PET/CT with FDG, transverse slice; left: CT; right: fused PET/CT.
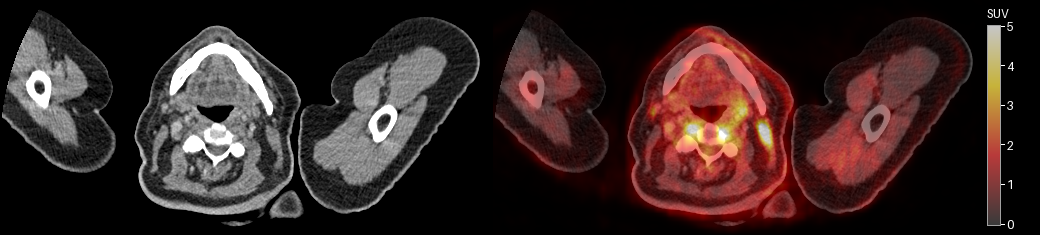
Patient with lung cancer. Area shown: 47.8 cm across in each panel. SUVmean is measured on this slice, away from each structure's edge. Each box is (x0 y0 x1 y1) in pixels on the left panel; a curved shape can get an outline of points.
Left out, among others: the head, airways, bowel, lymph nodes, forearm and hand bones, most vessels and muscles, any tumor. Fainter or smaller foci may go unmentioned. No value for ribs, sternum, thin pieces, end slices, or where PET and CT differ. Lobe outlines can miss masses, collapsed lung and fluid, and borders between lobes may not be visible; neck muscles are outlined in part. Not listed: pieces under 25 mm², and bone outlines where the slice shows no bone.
Level of the upper cervical spine.
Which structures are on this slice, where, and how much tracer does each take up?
Structures:
- Left humerus: (369 104 396 142); SUVmean 0.5
- Right humerus: (27 70 50 108); SUVmean 1.1
- Cervical vertebrae (parts of two levels): (212 123 225 130) and (204 129 233 144) and (183 136 203 151) and (204 143 243 165)
Focal uptake at the level of the upper neck, far left of the midline, at (265 123 277 143): peak above SUV 5, the top of the scale. Focal uptake at the level of the upper neck, right of the midline, next to the spine, at (194 124 205 134): peak above SUV 5, the top of the scale. A focus of increased uptake lies at the edge of the spine, at (225 128 235 139); peak above SUV 5, the top of the scale. At the edge of a vertebra, degenerative change or muscle can take up FDG; infection, inflammation or a tumor can look the same.